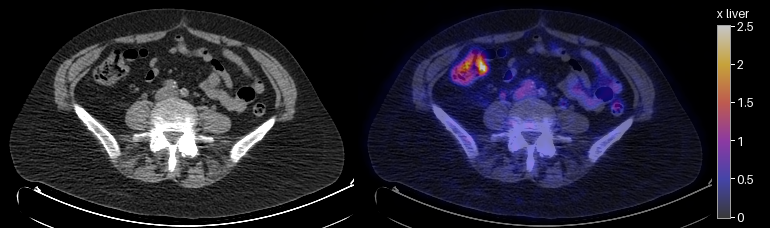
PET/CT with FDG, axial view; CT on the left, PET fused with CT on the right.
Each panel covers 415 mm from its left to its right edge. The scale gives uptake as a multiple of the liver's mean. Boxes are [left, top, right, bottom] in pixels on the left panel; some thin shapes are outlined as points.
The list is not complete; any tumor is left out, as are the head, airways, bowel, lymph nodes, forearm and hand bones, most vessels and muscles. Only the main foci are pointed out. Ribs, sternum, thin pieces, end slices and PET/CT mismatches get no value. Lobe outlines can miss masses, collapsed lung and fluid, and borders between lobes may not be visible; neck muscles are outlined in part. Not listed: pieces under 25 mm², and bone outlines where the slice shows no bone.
Lower abdomen, at the iliac crests.
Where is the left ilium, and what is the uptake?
Outline 271,119 274,121 263,136 233,161 231,151 234,146; mean uptake 0.4 times the liver's.
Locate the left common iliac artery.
At [180, 88, 188, 96].
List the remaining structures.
Left deep back muscles: [178, 157, 227, 187]; mean uptake 0.2 times the liver's
Right common iliac vein: [155, 89, 167, 100]
Right common iliac artery: [164, 80, 176, 89]
Right deep back muscles: [118, 149, 166, 181]; mean uptake 0.3 times the liver's
Right psoas: [126, 100, 150, 129]; mean uptake 0.3 times the liver's
Left common iliac vein: [168, 91, 177, 96]
Vertebrae (parts of two levels): outline 171,114 188,116 192,120 191,129 197,135 213,140 209,142 196,139 196,151 193,154 185,142 180,142 183,131 162,131 164,140 160,140 153,150 149,139 133,140 134,135 149,132 154,127 154,117 168,117 and [154, 141, 167, 150] and [179, 143, 192, 155] and [169, 145, 175, 169]
Right ilium: outline 75,105 112,136 119,151 117,156 109,155 100,139 78,116; mean uptake 0.5 times the liver's
Left psoas: [200, 108, 228, 132]; mean uptake 0.2 times the liver's
There is also increased uptake at [121, 61, 127, 71] (peak above 2.5 times the liver's mean, the top of the scale), outside the named organs.